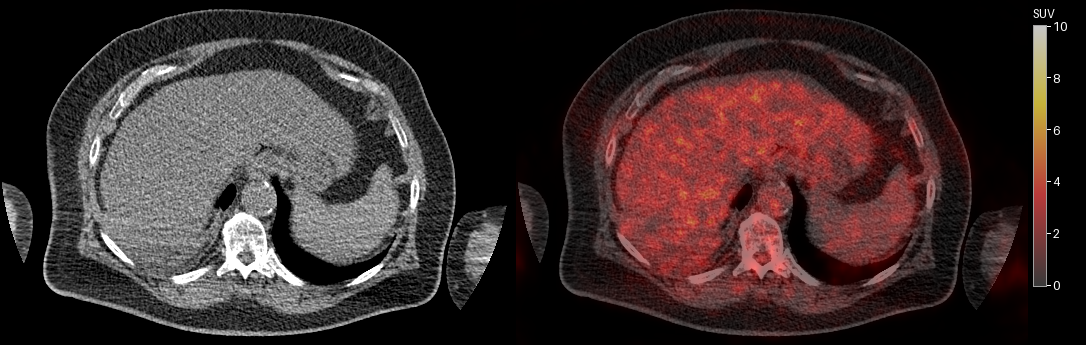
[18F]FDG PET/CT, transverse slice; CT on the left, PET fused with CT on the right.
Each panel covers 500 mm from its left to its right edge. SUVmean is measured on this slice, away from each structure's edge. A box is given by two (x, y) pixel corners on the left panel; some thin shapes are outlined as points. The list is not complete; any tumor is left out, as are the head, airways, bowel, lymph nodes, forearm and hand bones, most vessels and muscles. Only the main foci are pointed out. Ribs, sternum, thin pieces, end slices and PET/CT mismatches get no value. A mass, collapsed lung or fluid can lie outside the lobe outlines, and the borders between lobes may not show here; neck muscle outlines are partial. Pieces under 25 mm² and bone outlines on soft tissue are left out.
Level of the lung bases and upper abdomen.
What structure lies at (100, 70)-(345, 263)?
Liver, SUVmean 2.7.
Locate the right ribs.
At (109, 95)-(122, 118) and (89, 138)-(99, 166) and (103, 235)-(133, 265) and (172, 268)-(207, 281).
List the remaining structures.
Left deep back muscles: (251, 276)-(307, 309); SUVmean 1.2
Right lower lobe: (217, 184)-(234, 208)
Left lower lobe: outline (274, 179) (290, 204) (286, 235) (299, 251) (334, 267) (353, 266) (381, 252) (385, 254) (371, 268) (353, 277) (327, 283) (309, 280) (292, 271) (284, 264) (272, 234) (278, 211); SUVmean 0.4
Stomach: (289, 125)-(353, 192); SUVmean 2.0
Aorta: (241, 181)-(276, 215); SUVmean 2.1
Left ribs: (392, 119)-(407, 146) and (411, 179)-(417, 211) and outline (270, 249) (277, 261) (300, 281) (300, 285) (286, 280) (272, 268) (268, 261) and (348, 264)-(382, 286)
Vertebra: (217, 213)-(273, 277); SUVmean 2.4
Spleen: (294, 165)-(397, 261); SUVmean 1.7
Right deep back muscles: (166, 275)-(239, 305); SUVmean 1.6